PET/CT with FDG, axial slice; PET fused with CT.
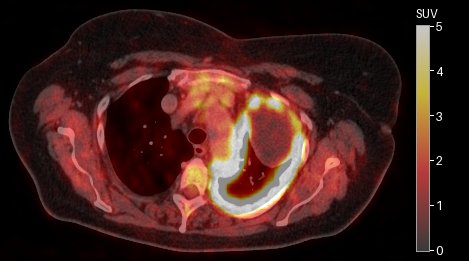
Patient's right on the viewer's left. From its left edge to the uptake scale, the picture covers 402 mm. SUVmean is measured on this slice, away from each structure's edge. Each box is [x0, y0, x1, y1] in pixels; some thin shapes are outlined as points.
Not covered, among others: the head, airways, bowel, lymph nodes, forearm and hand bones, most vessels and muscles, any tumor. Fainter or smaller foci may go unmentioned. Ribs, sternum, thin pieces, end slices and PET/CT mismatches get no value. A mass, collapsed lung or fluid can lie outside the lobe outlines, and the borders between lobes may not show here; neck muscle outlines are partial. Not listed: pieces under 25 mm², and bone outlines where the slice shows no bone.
The slice passes through the chest.
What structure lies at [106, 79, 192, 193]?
Right upper lobe, SUVmean about 0.6.
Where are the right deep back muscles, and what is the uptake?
At [149, 202, 180, 224]; SUVmean about 1.1.
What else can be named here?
Left scapula: outline 332,157 338,160 338,164 325,173 318,192 297,206 289,214 285,224 278,225 277,222 282,220 295,205 308,198 316,190 324,172 325,162
Left upper lobe: outline 250,144 261,164 271,169 276,167 261,187 241,197 226,187 242,174 240,170 246,170 246,163 251,164 250,157 245,160
Vertebra: [173, 162, 207, 232]; SUVmean about 2.5
Left ribs: [270, 92, 288, 105] and [301, 114, 311, 128] and [303, 140, 308, 164] and [236, 188, 285, 218]
Right ribs: [129, 76, 151, 87] and [98, 97, 108, 116] and [98, 125, 103, 148]
Sternum: [184, 70, 244, 86]
Right scapula: outline 60,127 70,128 73,131 76,161 91,177 99,197 110,207 110,210 105,210 94,203 96,194 89,176 74,163 71,156 72,144 66,135 58,131
Aorta: [207, 106, 235, 171]; SUVmean about 1.9
Left deep back muscles: [190, 208, 225, 227]; SUVmean about 1.0
An area of increased uptake lies in the chest, left of the midline, next to the left upper lobe, covering [207, 93, 305, 215]; peak over SUV 5, where the scale ends.